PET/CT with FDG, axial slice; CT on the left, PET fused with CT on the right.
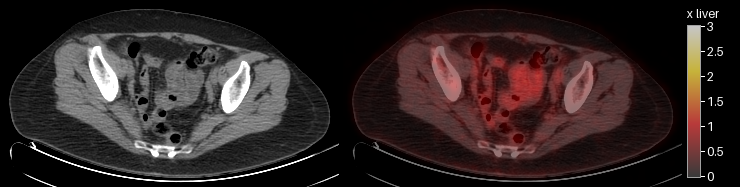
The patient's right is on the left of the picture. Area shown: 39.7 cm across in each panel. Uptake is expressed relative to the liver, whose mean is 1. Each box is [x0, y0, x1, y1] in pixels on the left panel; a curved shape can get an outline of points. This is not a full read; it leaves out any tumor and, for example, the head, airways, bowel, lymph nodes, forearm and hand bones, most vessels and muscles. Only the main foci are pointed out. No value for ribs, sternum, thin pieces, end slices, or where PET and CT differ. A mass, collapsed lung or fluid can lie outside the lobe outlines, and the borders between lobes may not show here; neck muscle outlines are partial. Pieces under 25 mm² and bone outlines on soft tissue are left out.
Pelvic level.
On this slice:
Right external iliac artery: [127, 60, 131, 66]
Left external iliac vein: [209, 71, 216, 84]
Right external iliac vein: [127, 67, 134, 77]
Left gluteus maximus: outline 274,111 279,114 274,125 241,135 208,152 197,152 201,143 227,125; mean uptake 0.3 times the liver's
Right gluteus maximus: outline 58,89 114,120 128,135 134,148 121,146 88,123 62,110 57,101; mean uptake 0.3 times the liver's
Left gluteus medius: [237, 66, 286, 117]; mean uptake 0.3 times the liver's
Right gluteus medius: [56, 48, 86, 97]; mean uptake 0.3 times the liver's
Left gluteus minimus: [241, 64, 267, 107]; mean uptake 0.2 times the liver's
Right gluteus minimus: [74, 47, 99, 94]; mean uptake 0.3 times the liver's
Left iliopsoas: [217, 52, 255, 82]; mean uptake 0.2 times the liver's
Right iliopsoas: outline 91,37 96,38 125,61 126,70 122,75 118,76 100,49 89,42; mean uptake 0.4 times the liver's
Left ilium: [221, 62, 249, 112]; mean uptake 0.4 times the liver's
Right ilium: [89, 47, 117, 100]; mean uptake 0.6 times the liver's
Sacrum: [135, 141, 191, 156]